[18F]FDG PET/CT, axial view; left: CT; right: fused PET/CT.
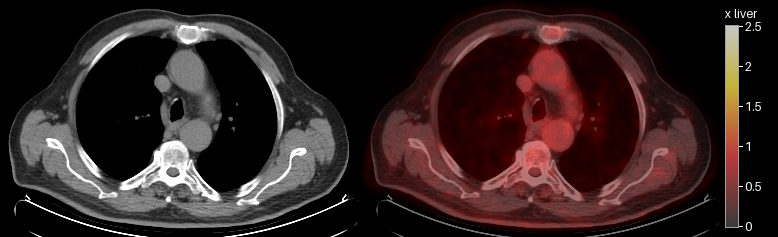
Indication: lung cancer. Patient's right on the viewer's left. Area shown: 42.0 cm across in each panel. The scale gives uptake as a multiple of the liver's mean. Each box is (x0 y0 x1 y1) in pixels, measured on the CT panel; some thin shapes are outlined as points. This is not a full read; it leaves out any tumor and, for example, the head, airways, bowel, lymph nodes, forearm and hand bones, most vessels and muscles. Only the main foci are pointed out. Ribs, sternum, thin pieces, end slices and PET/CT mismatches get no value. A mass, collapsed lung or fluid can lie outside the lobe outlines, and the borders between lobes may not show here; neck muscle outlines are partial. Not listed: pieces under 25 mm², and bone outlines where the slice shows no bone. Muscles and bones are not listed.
The slice passes through the chest.
Left lower lobe: outline 200,156 215,175 235,187 218,190 206,182 197,163. Left upper lobe (196 41 276 186): mean uptake 0.2 times the liver's. Right upper lobe, (77 37 175 178), mean uptake 0.2 times the liver's. Aorta, (171 51 204 91) and (179 120 210 151), mean uptake 0.7 times the liver's.